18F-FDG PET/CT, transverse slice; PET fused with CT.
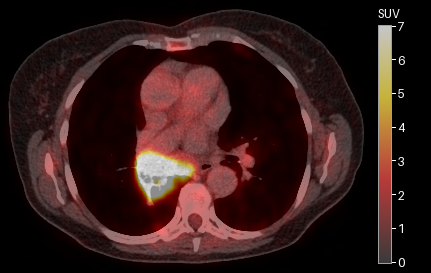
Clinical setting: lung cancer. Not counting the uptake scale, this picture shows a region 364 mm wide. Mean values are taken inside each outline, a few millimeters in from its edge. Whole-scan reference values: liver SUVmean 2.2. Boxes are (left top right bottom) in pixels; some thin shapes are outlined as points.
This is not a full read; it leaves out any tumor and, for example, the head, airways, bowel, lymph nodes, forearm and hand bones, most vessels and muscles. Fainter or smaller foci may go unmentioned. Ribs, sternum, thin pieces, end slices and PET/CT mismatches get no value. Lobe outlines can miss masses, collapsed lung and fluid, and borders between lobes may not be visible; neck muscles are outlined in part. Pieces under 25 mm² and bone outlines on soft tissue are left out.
Chest.
Outlined structures:
Lower lobe of the left lung: (215 157 302 229); mean SUV 0.6, well below the liver
Lower lobe of the right lung: (109 178 188 234); mean SUV 0.8, well below the liver
Upper lobe of the left lung: (174 41 306 172); mean SUV 0.4, well below the liver
Upper lobe of the right lung: (68 46 165 226); mean SUV 0.4, well below the liver
Left atrium: (185 126 204 148)
Aorta: (142 75 179 108) and (208 166 238 197); mean SUV 1.4, below the liver
Pulmonary artery: (182 69 216 109) and (142 132 174 168) and (243 155 253 165); mean SUV 1.7, below the liver
Left paraspinal muscles: (202 235 234 251); mean SUV 1.2
Right paraspinal muscles: (159 235 191 251); mean SUV 1.0
Left scapula: (320 134 336 181)
Right scapula: (45 154 63 202)
Sternum: (164 37 191 50)
Vertebrae (parts of two levels): outline 188,184 204,187 210,197 208,222 225,237 200,231 203,217 192,211 187,215 190,231 182,231 165,240 166,235 182,222 183,207 179,198 183,187 and (192 238 199 249)
Right ribs: (66 81 82 108) and (60 121 67 143) and (66 166 77 199) and outline 177,208 180,212 179,221 162,238 153,242 120,242 105,233 110,230 129,237 152,234 171,221
Left ribs: (232 37 253 48) and (279 67 296 88) and (302 110 310 132) and (296 166 308 206) and outline 211,208 216,217 228,227 246,232 259,232 259,234 244,238 227,235 210,219
An area of increased uptake lies in the chest, right of the midline, next to the lower lobe of the right lung and the upper lobe of the right lung, covering (134 151 195 202); peak above the display maximum of SUV 7.